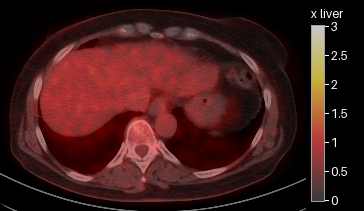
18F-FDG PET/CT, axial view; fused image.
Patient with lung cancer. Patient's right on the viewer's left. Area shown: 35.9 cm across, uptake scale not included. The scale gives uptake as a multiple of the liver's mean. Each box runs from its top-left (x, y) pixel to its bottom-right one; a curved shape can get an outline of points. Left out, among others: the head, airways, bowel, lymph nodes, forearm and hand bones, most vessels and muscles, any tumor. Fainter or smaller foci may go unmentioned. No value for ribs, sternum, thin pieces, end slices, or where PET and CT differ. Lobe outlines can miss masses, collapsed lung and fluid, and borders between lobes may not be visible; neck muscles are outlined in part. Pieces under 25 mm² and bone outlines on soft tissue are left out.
Lower chest and upper abdomen.
Liver, (41, 44) to (185, 132), mean uptake on this slice 0.9 times the whole liver's mean. Lower lobe of the left lung, (166, 102) to (264, 169), about 0.3 x liver. Lower lobe of the right lung, outline (39, 119) (46, 134) (55, 142) (65, 144) (69, 153) (85, 147) (92, 151) (97, 143) (113, 132) (116, 132) (120, 146) (111, 154) (111, 160) (96, 163) (89, 172) (83, 173) (62, 164) (53, 155) (41, 132), about 0.4 x liver. The middle lobe of the right lung is at (82, 40) to (94, 46). Stomach with its contents: (187, 95) to (223, 124). Heart muscle: (197, 74) to (210, 87). Right ventricle at (178, 52) to (193, 65). Aorta (155, 113) to (176, 137): about 0.8 x liver. IVC (123, 92) to (148, 110): about 0.8 x liver. Left paraspinal muscles (148, 161) to (184, 181): about 0.4 x liver. The right paraspinal muscles are at (103, 163) to (139, 187), about 0.5 x liver. The sternum is at (151, 33) to (161, 37). The vertebrae (parts of two levels) are at (126, 120) to (156, 159) and (135, 157) to (153, 171), about 1.0 x liver. Right ribs: (53, 45) to (72, 62) and (34, 78) to (40, 100) and (36, 128) to (46, 151) and (106, 144) to (126, 168) and (68, 172) to (92, 181). Left ribs: (242, 54) to (258, 73) and (264, 90) to (269, 109) and (250, 129) to (261, 148) and (157, 142) to (180, 163) and (193, 168) to (223, 177).